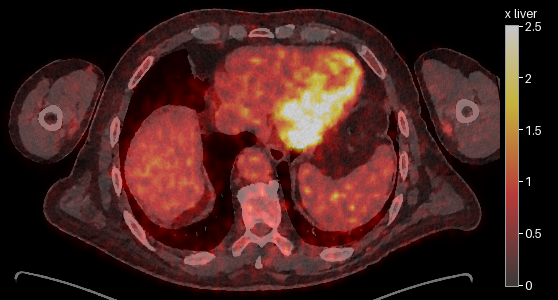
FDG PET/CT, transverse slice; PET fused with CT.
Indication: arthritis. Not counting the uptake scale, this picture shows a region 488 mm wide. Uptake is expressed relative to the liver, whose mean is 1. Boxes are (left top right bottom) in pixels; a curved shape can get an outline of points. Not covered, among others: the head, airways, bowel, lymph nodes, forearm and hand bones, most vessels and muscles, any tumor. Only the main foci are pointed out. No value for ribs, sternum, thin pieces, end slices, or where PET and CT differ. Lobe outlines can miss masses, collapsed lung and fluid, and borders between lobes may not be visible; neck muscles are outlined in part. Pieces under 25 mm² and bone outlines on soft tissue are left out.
Lower chest and upper abdomen.
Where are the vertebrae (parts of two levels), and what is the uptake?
At (231 182 293 255) and (256 256 261 267); about 0.7 x liver.
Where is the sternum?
At (249 28 273 37).
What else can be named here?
Lower lobe of the right lung: outline 246,130 256,136 256,142 244,146 232,158 228,173 231,223 219,243 208,249 180,249 152,237 135,218 126,190 145,220 158,229 179,232 199,224 214,211 218,197 204,163 206,138 214,133 239,135 and (120 124 136 165); about 0.2 x liver
Aorta: (237 147 269 180); about 0.8 x liver
Left paraspinal muscles: (265 247 318 272); about 0.3 x liver
Left humerus: (456 98 478 122); about 0.2 x liver
Spleen: (298 146 394 229); about 0.8 x liver
Heart muscle: outline 333,51 345,51 358,60 362,70 358,99 350,112 316,143 310,146 286,143 277,132 274,110 297,77 316,60; about 1.8 x liver
Stomach with its contents: (324 138 332 143)
Liver: (124 104 205 221); here 0.9 times the whole liver's mean
Right paraspinal muscles: (211 247 255 270); about 0.2 x liver
Right atrium: (216 76 265 127); about 0.9 x liver
Right humerus: (38 104 62 129); about 0.2 x liver
Right ribs: (128 57 151 90) and (111 119 119 147) and (112 168 121 196) and outline 125,213 130,214 141,227 147,237 148,244 156,252 149,249 135,236 126,223 and (186 251 216 264)
Left ventricle: (289 59 355 129); about 1.6 x liver
Right ventricle: (228 47 333 110); about 0.8 x liver
IVC: (215 107 246 134); about 0.7 x liver
Left ribs: outline 362,47 367,48 378,60 384,71 384,78 377,75 360,55 359,51 362,50 and (399 111 408 136) and (399 153 407 179) and (386 196 401 226) and (319 248 350 261)
Lower lobe of the left lung: outline 280,162 285,162 288,173 289,203 307,224 321,232 349,233 360,229 380,215 392,198 391,203 385,215 363,237 331,246 307,243 296,231 287,211 286,193 278,175 and (390 116 398 148) and (292 150 299 155)
Middle lobe of the right lung: (124 50 200 125); about 0.2 x liver